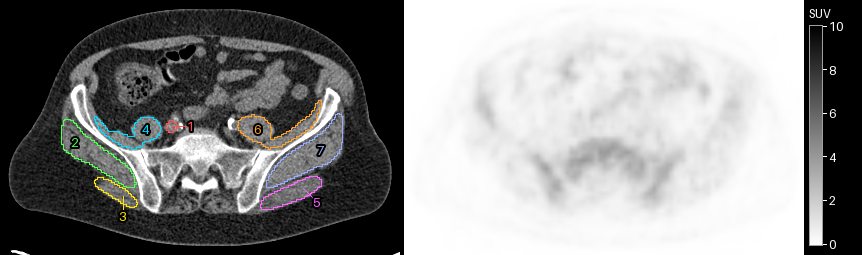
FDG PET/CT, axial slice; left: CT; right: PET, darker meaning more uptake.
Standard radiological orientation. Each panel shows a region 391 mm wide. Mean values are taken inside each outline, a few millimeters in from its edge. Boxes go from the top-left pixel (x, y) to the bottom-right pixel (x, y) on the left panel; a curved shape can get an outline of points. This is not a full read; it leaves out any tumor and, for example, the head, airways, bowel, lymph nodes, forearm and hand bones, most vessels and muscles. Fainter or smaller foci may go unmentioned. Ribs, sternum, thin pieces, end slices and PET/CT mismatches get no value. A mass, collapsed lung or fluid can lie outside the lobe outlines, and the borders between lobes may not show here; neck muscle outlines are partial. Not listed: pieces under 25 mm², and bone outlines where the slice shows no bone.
Pelvic level.
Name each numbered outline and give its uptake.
1: right iliac vein
2: right gluteus medius, SUVmean 0.7
3: right gluteus maximus, SUVmean 0.8
4: right iliopsoas, SUVmean 0.7
5: left gluteus maximus, SUVmean 0.8
6: left iliopsoas, SUVmean 0.9
7: left gluteus medius, SUVmean 0.8
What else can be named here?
Left iliac artery: (228, 119) to (237, 129)
Right iliac artery: (171, 114) to (177, 122)
Left iliac vein: (225, 128) to (234, 136)
Left deep back muscles: (205, 191) to (231, 213); SUVmean 0.6
Right deep back muscles: (165, 191) to (194, 213); SUVmean 0.9
Left ilium: outline (326, 88) (331, 88) (339, 97) (331, 118) (313, 135) (297, 142) (274, 160) (265, 174) (257, 203) (240, 212) (237, 194) (245, 186) (246, 177) (260, 153) (258, 151) (282, 150) (310, 130) (322, 109); SUVmean 2.3
Right ilium: outline (80, 83) (85, 85) (85, 102) (94, 126) (118, 147) (142, 150) (140, 155) (160, 191) (157, 212) (151, 212) (141, 203) (137, 179) (126, 159) (86, 129) (75, 115) (71, 94); SUVmean 2.3
Sacrum: (143, 133) to (257, 187) and (181, 177) to (217, 196); SUVmean 2.9